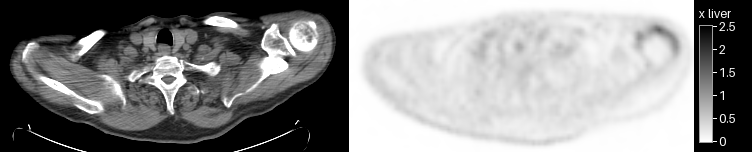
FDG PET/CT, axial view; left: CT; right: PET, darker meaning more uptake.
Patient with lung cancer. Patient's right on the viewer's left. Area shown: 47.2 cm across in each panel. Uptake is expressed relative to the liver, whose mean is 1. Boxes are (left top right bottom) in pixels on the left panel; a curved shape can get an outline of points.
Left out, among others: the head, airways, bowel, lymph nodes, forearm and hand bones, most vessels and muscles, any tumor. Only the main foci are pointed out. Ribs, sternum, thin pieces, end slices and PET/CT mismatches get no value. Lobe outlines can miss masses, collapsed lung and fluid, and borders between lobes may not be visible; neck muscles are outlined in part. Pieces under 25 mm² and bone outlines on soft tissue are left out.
Level of the thoracic inlet.
Left thyroid lobe: (172 30 183 50). Right thyroid lobe at (144 32 155 49). The left deep back muscles are at (176 89 197 112), mean uptake 0.3 times the liver's. The right deep back muscles are at (139 87 163 111), mean uptake 0.3 times the liver's. The left clavicle is at (207 17 237 27). Right clavicle: outline 98,31 102,34 90,47 75,59 70,59 72,53 77,53 80,50 79,42. Left humerus, (289 21 317 51), mean uptake 0.6 times the liver's. Left scapula outline 273,24 284,28 289,42 297,51 296,59 284,70 273,74 253,95 242,97 227,105 227,101 247,90 260,77 259,64 263,58 262,41 266,31: mean uptake 0.3 times the liver's. Right scapula outline 31,43 55,59 61,58 66,52 71,53 69,59 59,59 55,62 56,75 76,93 98,101 101,109 90,112 79,106 70,95 37,78 23,61 23,53 and (110 83 121 95): mean uptake 0.3 times the liver's. Vertebrae (parts of three levels) (157 56 176 61) and outline 172,61 179,64 186,80 173,96 173,112 171,113 162,91 153,84 141,83 139,80 151,76 158,64 170,64 and (190 86 198 93): mean uptake 0.4 times the liver's. Right rib at (128 68 147 81). Left rib: (182 61 219 75).